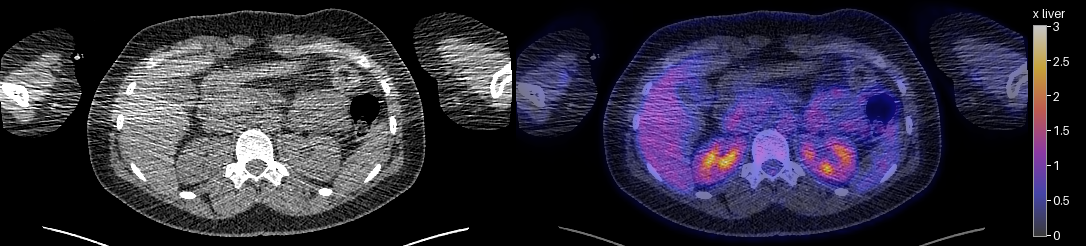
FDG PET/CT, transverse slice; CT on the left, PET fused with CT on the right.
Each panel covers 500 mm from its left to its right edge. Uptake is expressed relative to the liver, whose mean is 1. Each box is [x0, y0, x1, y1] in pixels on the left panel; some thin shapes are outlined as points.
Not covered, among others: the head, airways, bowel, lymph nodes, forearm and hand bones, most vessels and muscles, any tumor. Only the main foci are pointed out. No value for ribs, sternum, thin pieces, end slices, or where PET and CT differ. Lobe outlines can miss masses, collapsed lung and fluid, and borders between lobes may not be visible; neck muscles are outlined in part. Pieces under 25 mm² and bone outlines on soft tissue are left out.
The slice passes through the abdomen.
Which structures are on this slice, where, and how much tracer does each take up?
The left adrenal gland is at [285, 123, 292, 128]. Gallbladder, [164, 78, 197, 106], mean uptake 0.5 times the liver's. Left kidney [284, 135, 338, 180]: mean uptake 1.3 times the liver's. Right kidney, [178, 140, 226, 183], mean uptake 1.7 times the liver's. The liver is at [123, 57, 214, 192] and [209, 70, 237, 88], here 0.9 times the whole liver's mean. Pancreas, [219, 87, 292, 114], mean uptake 0.7 times the liver's. Spleen [333, 123, 387, 192]: mean uptake 0.6 times the liver's. The stomach is at [233, 60, 312, 86], mean uptake 0.2 times the liver's. Aorta [259, 113, 278, 132]: mean uptake 0.8 times the liver's. Inferior vena cava, [216, 116, 240, 132], mean uptake 0.7 times the liver's. The left deep back muscles are at [263, 181, 319, 214], mean uptake 0.2 times the liver's. Right deep back muscles, [194, 182, 253, 215], mean uptake 0.2 times the liver's. The left humerus is at [490, 64, 511, 98], mean uptake 0.2 times the liver's. The right humerus is at [0, 82, 28, 107], mean uptake 0.3 times the liver's. The vertebra is at [231, 130, 280, 187], mean uptake 0.8 times the liver's. The right ribs are at [147, 59, 154, 66] and [126, 82, 134, 93] and [117, 114, 122, 127] and [225, 163, 234, 176] and [131, 164, 145, 180] and [180, 193, 194, 198]. Left ribs at [358, 56, 368, 66] and [381, 81, 388, 92] and [391, 116, 396, 132] and [276, 164, 288, 175] and [365, 165, 379, 181] and [320, 188, 331, 195].
Increased uptake in or close to the left kidney lies at [308, 165, 314, 172]; peak uptake 2.6 times the liver's mean. On PET there is increased uptake at [189, 152, 199, 166] and [202, 152, 218, 166], in or next to the right kidney (brightest of these: peak uptake 2.7 times the liver's mean).